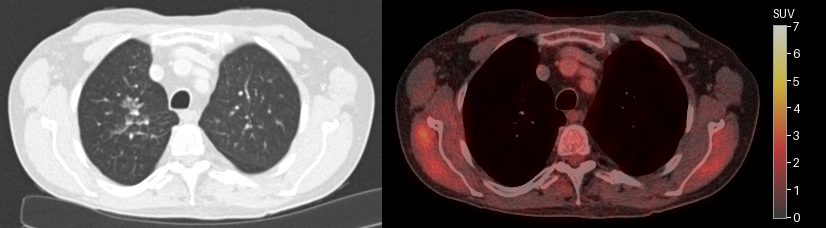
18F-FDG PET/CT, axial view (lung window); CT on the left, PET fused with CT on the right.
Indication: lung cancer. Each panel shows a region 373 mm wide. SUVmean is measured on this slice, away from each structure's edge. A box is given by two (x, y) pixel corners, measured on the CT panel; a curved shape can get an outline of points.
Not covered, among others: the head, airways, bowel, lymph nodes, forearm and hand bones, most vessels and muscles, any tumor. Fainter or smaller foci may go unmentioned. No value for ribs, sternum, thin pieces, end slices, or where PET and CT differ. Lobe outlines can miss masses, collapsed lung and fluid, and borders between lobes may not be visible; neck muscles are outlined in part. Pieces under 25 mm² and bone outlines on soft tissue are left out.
Thoracic level.
[{"structure": "left lower lobe", "location": "(240, 166)-(265, 173)"}, {"structure": "left upper lobe", "location": "(198, 43)-(300, 170)", "uptake": "SUVmean 0.3"}, {"structure": "right upper lobe", "location": "(78, 38)-(179, 185)", "uptake": "SUVmean 0.3"}, {"structure": "left deep back muscles", "location": "(198, 177)-(228, 199)", "uptake": "SUVmean 0.8"}, {"structure": "right deep back muscles", "location": "(158, 177)-(186, 201)", "uptake": "SUVmean 1.2"}, {"structure": "left scapula", "location": "outline (335, 120) (337, 125) (326, 135) (325, 149) (317, 163) (300, 181) (293, 194) (282, 194) (281, 192) (294, 187) (320, 154) (323, 147) (323, 123)"}, {"structure": "right scapula", "location": "outline (43, 117) (56, 123) (55, 147) (58, 155) (77, 176) (80, 183) (94, 193) (93, 195) (86, 194) (76, 178) (56, 156) (53, 149) (53, 136) (51, 131) (42, 124)"}, {"structure": "sternum", "location": "(154, 28)-(219, 46)"}, {"structure": "vertebrae (parts of two levels)", "location": "(172, 125)-(203, 154) and outline (204, 161) (208, 161) (208, 167) (197, 174) (192, 189) (192, 204) (190, 202) (192, 195) (186, 178) (179, 171) (170, 168) (183, 166) (189, 169) (202, 165) and (170, 161)-(182, 167) and (210, 171)-(226, 182) and (153, 175)-(171, 188)", "uptake": "SUVmean 2.0"}, {"structure": "right ribs", "location": "(109, 35)-(128, 50) and (72, 85)-(80, 110) and (75, 141)-(88, 167) and outline (168, 162) (168, 168) (153, 185) (137, 193) (118, 196) (100, 184) (103, 181) (118, 188) (131, 188) (139, 185)"}, {"structure": "left ribs", "location": "(255, 38)-(285, 64) and (300, 105)-(306, 131) and (277, 155)-(294, 174) and (224, 170)-(252, 184)"}]
There is a focus of increased uptake at the level of the chest, 15 cm right of the midline (peak SUV 3.3 in this picture), at (33, 129)-(42, 142).